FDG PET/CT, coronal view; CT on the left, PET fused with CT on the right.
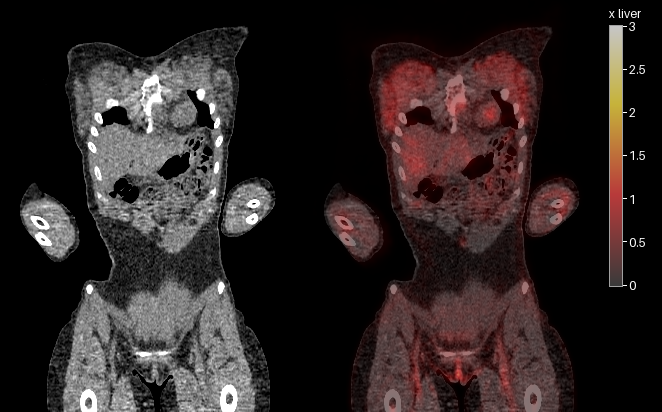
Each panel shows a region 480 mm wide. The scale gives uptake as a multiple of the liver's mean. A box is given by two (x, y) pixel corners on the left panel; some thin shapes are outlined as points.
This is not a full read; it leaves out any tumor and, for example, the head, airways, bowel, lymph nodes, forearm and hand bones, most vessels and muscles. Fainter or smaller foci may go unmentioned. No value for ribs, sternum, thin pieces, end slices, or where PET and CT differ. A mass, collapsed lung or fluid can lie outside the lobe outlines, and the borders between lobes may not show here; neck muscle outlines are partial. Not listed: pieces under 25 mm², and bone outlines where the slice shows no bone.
The plane lies in the front part of the trunk.
| Structure | Location | Uptake |
|---|---|---|
| liver | (96, 125)-(183, 191) | mean uptake on this slice 0.5 times the whole liver's mean |
| left lower lobe | (205, 119)-(213, 127) | - |
| right middle lobe | (101, 107)-(129, 124) | - |
| left upper lobe | outline (189, 91) (195, 94) (196, 99) (208, 108) (209, 118) (202, 125) (198, 124) (199, 113) (194, 101) (189, 96) | - |
| stomach | (142, 133)-(204, 182) | mean uptake 0.2 times the liver's |
| myocardium | (180, 103)-(196, 122) | - |
| left ventricle | (186, 111)-(191, 118) | - |
| right ventricle | (171, 106)-(184, 125) | - |
| left femoral artery | (194, 340)-(198, 348) | - |
| left iliopsoas | (201, 298)-(213, 348) | mean uptake 0.2 times the liver's |
| right iliopsoas | (97, 306)-(108, 342) | - |
| left ilium | (217, 283)-(223, 292) | - |
| left pubic bone near the pubic tubercle | (159, 352)-(162, 354) | - |
| right ilium | (86, 286)-(91, 292) | - |
| right pubic bone near the pubic tubercle | (139, 352)-(149, 355) | - |
| left femur | (220, 384)-(236, 411) | mean uptake 0.2 times the liver's |
| right femur | (80, 389)-(96, 411) | mean uptake 0.2 times the liver's |
| sternum | (141, 75)-(160, 124) | - |
| right ribs | (107, 101)-(116, 107) and (96, 113)-(102, 124) and (91, 128)-(97, 135) and (89, 144)-(95, 151) and (95, 167)-(102, 181) | - |
| left ribs | (194, 91)-(202, 100) and (209, 104)-(212, 113) and (213, 119)-(218, 128) and (215, 136)-(221, 146) and (214, 163)-(217, 172) and (211, 189)-(214, 193) | - |